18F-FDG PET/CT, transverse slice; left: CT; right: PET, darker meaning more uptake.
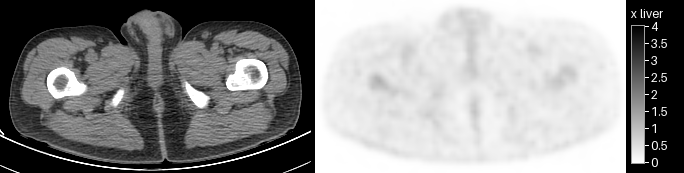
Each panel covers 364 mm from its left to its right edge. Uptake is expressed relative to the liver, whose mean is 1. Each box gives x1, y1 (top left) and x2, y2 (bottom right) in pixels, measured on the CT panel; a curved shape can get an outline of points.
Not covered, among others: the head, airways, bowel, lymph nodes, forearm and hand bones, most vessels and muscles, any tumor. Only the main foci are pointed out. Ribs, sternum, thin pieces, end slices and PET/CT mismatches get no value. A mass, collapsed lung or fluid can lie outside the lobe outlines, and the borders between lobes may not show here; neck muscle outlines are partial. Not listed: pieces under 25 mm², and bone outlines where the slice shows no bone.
The slice passes through the pelvis.
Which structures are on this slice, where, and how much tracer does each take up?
[{"structure": "left gluteus maximus", "location": "x1=187 y1=102 x2=271 y2=146", "uptake": "about 0.4 x liver"}, {"structure": "right gluteus maximus", "location": "x1=45 y1=113 x2=140 y2=148", "uptake": "about 0.4 x liver"}, {"structure": "left ischium", "location": "x1=183 y1=82 x2=207 y2=107"}, {"structure": "right ischiopubic ramus and ischium", "location": "x1=112 y1=90 x2=123 y2=105"}, {"structure": "left femur", "location": "x1=227 y1=59 x2=267 y2=89", "uptake": "about 0.7 x liver"}, {"structure": "right femur", "location": "x1=47 y1=67 x2=85 y2=98", "uptake": "about 0.8 x liver"}]